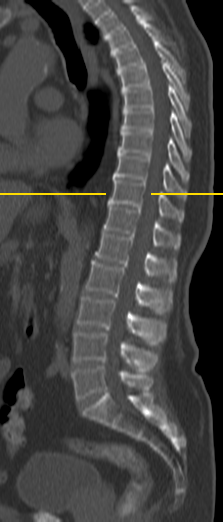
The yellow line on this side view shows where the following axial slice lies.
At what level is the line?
The line crosses the T11 vertebral body.
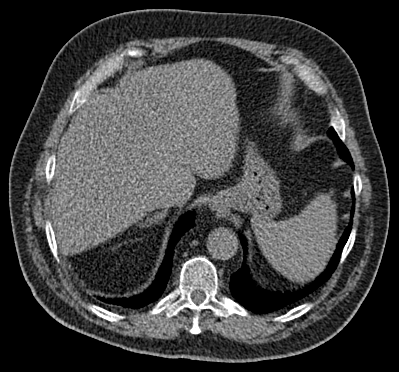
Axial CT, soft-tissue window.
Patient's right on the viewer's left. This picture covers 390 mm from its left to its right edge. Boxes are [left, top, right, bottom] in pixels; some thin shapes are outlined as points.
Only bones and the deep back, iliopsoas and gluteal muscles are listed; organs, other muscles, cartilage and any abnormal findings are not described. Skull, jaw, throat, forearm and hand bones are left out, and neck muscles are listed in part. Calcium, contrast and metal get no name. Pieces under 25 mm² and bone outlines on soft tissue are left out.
Labeled structures:
Part of T10: [191, 315, 199, 334]
T11 vertebra: [167, 258, 230, 317]
Left 7th rib: [331, 121, 344, 141]
Left 8th rib: [354, 176, 361, 195]
Left 9th rib: [340, 231, 353, 263]
Left 10th rib: [274, 305, 310, 321]
Left 11th rib: [221, 298, 246, 314]
Right 7th rib: [70, 93, 84, 110]
Right 8th rib: [46, 156, 55, 183]
Right 9th rib: [46, 224, 58, 261]
Right 10th rib: [91, 305, 122, 321]
Right 11th rib: [151, 289, 178, 312]
Left deep back muscles: [200, 315, 262, 338]
Right deep back muscles: [130, 315, 190, 335]